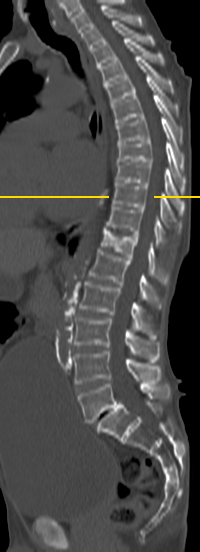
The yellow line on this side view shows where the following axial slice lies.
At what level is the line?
The line runs through the body of T10.
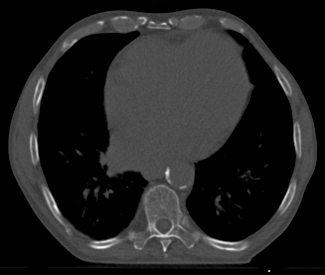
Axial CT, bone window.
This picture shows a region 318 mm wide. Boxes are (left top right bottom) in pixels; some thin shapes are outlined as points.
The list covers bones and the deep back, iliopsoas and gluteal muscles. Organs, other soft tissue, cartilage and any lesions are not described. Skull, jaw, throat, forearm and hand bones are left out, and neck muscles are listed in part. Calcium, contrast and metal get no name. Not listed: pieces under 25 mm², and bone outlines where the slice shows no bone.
[{"structure": "part of T9", "location": "(161 240 169 251)"}, {"structure": "T10 vertebra", "location": "(133 184 196 248)"}, {"structure": "left 7th rib", "location": "(274 66 291 94)"}, {"structure": "left 8th rib", "location": "(294 121 300 156)"}, {"structure": "left 9th rib", "location": "(280 180 296 213)"}, {"structure": "left 10th rib", "location": "outline 194,231 213,240 248,240 249,245 243,250 226,250 215,247 203,237 197,239 193,234 and (182 218 189 227)"}, {"structure": "right 6th rib", "location": "(63 41 71 50)"}, {"structure": "right 7th rib", "location": "(33 77 43 111)"}, {"structure": "right 8th rib", "location": "(30 132 37 163)"}, {"structure": "right 9th rib", "location": "(41 184 63 224)"}, {"structure": "right 10th rib", "location": "(87 232 134 248)"}, {"structure": "sternum", "location": "(148 20 172 28)"}, {"structure": "left deep back muscles", "location": "(170 241 212 257)"}, {"structure": "right deep back muscles", "location": "(117 241 160 256)"}]